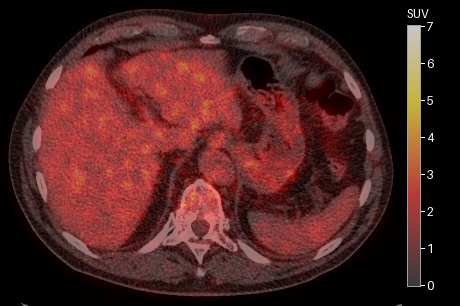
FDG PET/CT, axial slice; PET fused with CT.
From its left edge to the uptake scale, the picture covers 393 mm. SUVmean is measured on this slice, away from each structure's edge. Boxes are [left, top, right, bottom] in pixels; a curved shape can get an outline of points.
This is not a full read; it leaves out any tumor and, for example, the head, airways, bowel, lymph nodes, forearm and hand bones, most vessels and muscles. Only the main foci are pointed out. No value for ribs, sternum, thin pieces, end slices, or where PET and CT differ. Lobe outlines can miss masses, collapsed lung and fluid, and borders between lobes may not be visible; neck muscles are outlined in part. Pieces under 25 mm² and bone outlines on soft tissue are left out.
Abdomen.
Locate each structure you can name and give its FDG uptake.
Outlined structures:
- Liver: [39, 49, 241, 248]; SUVmean 2.1
- Spleen: [247, 186, 358, 254]; SUVmean 1.5, below the liver
- Stomach: [232, 54, 305, 193]; SUVmean 1.4, below the liver
- Aorta: [198, 149, 234, 183]; SUVmean 1.8, similar to the liver
- Inferior vena cava: [159, 138, 177, 151]
- Portal and splenic vein: [142, 108, 154, 122]
- Left deep back muscles: [206, 249, 265, 280]; SUVmean 0.6
- Right deep back muscles: [119, 248, 192, 277]; SUVmean 0.6
- Vertebrae (parts of two levels): [162, 179, 237, 251] and [190, 245, 208, 264]; SUVmean 2.0
- Right ribs: [47, 66, 61, 87] and [33, 126, 40, 148] and [36, 172, 46, 199] and outline 172,214 174,217 173,226 162,241 149,251 143,253 138,251 157,236 and [62, 232, 95, 256]
- Left ribs: [344, 72, 358, 96] and [367, 129, 372, 150] and [359, 180, 369, 203] and [315, 238, 342, 257] and [239, 243, 271, 264]